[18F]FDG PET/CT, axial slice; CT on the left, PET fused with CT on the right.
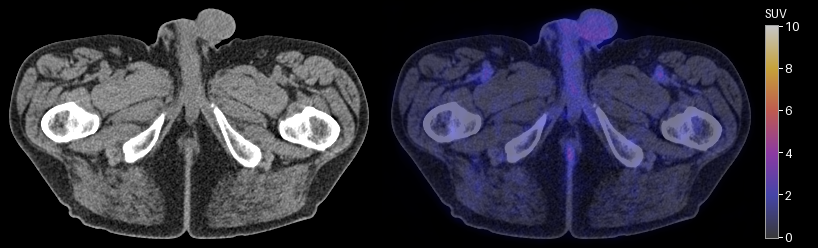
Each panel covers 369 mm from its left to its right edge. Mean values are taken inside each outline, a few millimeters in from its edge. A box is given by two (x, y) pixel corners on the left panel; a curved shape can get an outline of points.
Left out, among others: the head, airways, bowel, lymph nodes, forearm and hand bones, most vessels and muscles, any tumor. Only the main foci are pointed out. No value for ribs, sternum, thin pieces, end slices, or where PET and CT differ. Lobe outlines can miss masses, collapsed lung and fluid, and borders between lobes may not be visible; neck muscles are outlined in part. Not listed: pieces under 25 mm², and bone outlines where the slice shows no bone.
Pelvis.
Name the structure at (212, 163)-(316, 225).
Left gluteus maximus, SUVmean 0.6.
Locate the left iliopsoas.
At (296, 98)-(307, 106).
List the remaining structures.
Right femur: (41, 102)-(98, 142); SUVmean 1.0
Right iliopsoas: (72, 90)-(85, 102)
Left inferior pubic (ischiopubic) ramus and ischium: outline (211, 104) (221, 110) (235, 132) (258, 147) (261, 157) (256, 165) (245, 166) (232, 156); SUVmean 1.0
Right inferior pubic (ischiopubic) ramus and ischium: (123, 113)-(164, 162); SUVmean 1.0
Right gluteus maximus: (69, 161)-(161, 220); SUVmean 0.8
Left femur: (280, 106)-(339, 150); SUVmean 0.9